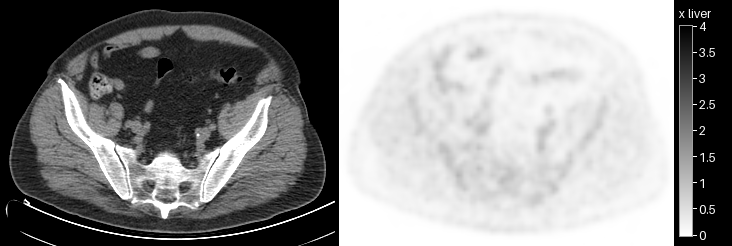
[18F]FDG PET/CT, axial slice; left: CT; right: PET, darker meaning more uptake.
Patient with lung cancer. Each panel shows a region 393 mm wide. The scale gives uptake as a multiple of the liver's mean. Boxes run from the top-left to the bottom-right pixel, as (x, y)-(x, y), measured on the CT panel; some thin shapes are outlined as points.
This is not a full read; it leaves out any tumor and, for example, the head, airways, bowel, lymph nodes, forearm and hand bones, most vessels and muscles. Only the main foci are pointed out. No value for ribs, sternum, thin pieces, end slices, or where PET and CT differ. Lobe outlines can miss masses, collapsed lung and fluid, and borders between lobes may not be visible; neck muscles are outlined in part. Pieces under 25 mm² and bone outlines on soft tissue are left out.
The slice passes through the pelvis.
Structures:
Left iliac artery: (209, 123)-(215, 129)
Right iliac artery: (125, 121)-(132, 126)
Left iliac vein: (199, 127)-(210, 140)
Right iliac vein: (131, 121)-(141, 132)
Left deep back muscles: (178, 208)-(189, 214)
Right deep back muscles: (138, 203)-(158, 213)
Left gluteus maximus: (204, 177)-(289, 216); mean uptake 0.3 times the liver's
Right gluteus maximus: (42, 167)-(126, 212); mean uptake 0.3 times the liver's
Left gluteus medius: (241, 108)-(303, 174); mean uptake 0.3 times the liver's
Right gluteus medius: outline (41, 99) (48, 103) (57, 134) (93, 159) (101, 171) (100, 175) (93, 176) (70, 166) (49, 164) (40, 158) (32, 135) (32, 115) (36, 103); mean uptake 0.4 times the liver's
Left gluteus minimus: outline (278, 101) (287, 104) (289, 109) (277, 134) (267, 147) (250, 155) (249, 150) (269, 125) (271, 105); mean uptake 0.4 times the liver's
Right gluteus minimus: outline (54, 89) (59, 94) (66, 121) (86, 149) (72, 143) (59, 131) (50, 108) (50, 93); mean uptake 0.5 times the liver's
Left iliopsoas: (217, 86)-(271, 138); mean uptake 0.4 times the liver's
Right iliopsoas: (77, 94)-(122, 137); mean uptake 0.4 times the liver's
Left ilium: outline (268, 97) (270, 100) (263, 134) (246, 151) (216, 194) (204, 201) (204, 183) (220, 155) (220, 149) (244, 127) (259, 103); mean uptake 0.6 times the liver's
Right ilium: outline (58, 80) (62, 80) (72, 93) (85, 122) (96, 133) (113, 143) (125, 174) (125, 198) (117, 194) (93, 151) (70, 126); mean uptake 0.7 times the liver's
Sacrum: (116, 147)-(217, 217); mean uptake 0.7 times the liver's